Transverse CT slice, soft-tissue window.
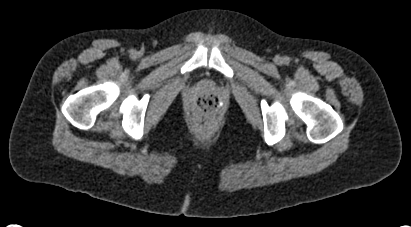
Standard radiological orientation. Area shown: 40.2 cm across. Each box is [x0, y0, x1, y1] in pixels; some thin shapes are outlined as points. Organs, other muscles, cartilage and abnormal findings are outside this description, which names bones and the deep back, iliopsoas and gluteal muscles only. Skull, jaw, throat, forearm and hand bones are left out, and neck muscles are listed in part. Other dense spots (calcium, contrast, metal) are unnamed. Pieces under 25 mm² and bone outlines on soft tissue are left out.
Pelvis.
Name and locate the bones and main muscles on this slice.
Structures:
- Left acetabulum and ischium: [260, 100, 287, 144]
- Left pubic bone: [210, 46, 232, 78]
- Right ischium: [120, 94, 149, 138]
- Right hip bone: [180, 45, 206, 73]
- Left femur: [289, 91, 342, 142]
- Right femur: [62, 81, 120, 129]
- Left gluteus maximus: [222, 142, 343, 192]
- Right gluteus maximus: [56, 128, 170, 181]
- Left iliopsoas: [296, 68, 318, 90]
- Right iliopsoas: [97, 59, 121, 76]